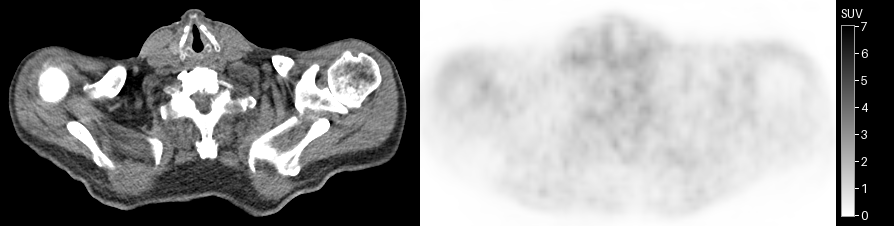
18F-FDG PET/CT, transverse slice; left: CT; right: PET, darker meaning more uptake.
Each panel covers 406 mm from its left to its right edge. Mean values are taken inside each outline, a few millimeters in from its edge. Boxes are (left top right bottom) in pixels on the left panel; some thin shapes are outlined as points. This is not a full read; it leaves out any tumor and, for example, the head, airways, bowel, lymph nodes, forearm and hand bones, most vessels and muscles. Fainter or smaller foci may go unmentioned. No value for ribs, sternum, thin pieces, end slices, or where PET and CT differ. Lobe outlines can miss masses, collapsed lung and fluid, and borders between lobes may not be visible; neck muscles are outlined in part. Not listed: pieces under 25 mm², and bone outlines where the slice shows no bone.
The slice passes through the thoracic inlet.
Right thyroid lobe: (170 43 178 53). The left deep back muscles are at (214 117 241 151), SUVmean about 1.2. Right deep back muscles (170 118 198 151): SUVmean about 1.3. The left clavicle is at (272 55 293 76), SUVmean about 0.6. Right clavicle, (83 66 125 98), SUVmean about 0.9. The left humerus is at (327 51 380 107), SUVmean about 0.5. Right humerus (37 63 70 104): SUVmean about 1.3. The left scapula is at outline 312,65 318,67 315,85 320,89 327,87 347,107 347,111 332,112 328,116 328,129 303,149 296,173 282,174 271,162 260,157 254,158 253,168 250,163 252,143 292,118 298,109 297,83, SUVmean about 1.0. Right scapula, outline 69,121 76,121 86,128 114,167 97,163 91,151 67,129 66,123 and (150 139 163 160), SUVmean about 0.8. The vertebrae (parts of three levels) are at (179 67 215 78) and (165 76 232 108) and outline 222,95 243,101 246,110 219,115 210,132 210,139 216,144 215,156 202,157 197,150 202,131 196,121 186,114 165,119 162,106 173,103 190,109 185,103 190,100 200,115 207,115 213,110 214,101, SUVmean about 1.5. The left rib is at (243 97 255 106).